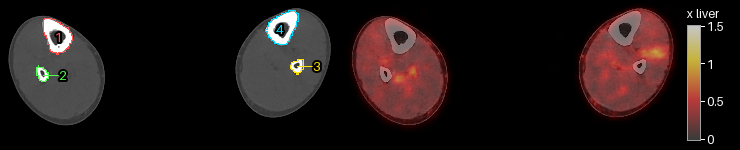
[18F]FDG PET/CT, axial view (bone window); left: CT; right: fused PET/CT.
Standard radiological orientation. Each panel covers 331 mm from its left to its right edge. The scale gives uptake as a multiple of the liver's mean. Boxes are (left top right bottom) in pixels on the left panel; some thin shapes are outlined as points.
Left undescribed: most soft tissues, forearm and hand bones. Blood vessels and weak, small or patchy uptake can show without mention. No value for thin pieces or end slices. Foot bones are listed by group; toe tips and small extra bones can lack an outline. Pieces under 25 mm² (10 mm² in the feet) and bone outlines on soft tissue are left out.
Lower legs.
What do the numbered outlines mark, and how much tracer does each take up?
1: right tibia, mean uptake 0.1 times the liver's
2: right fibula
3: left fibula
4: left tibia, mean uptake 0.1 times the liver's